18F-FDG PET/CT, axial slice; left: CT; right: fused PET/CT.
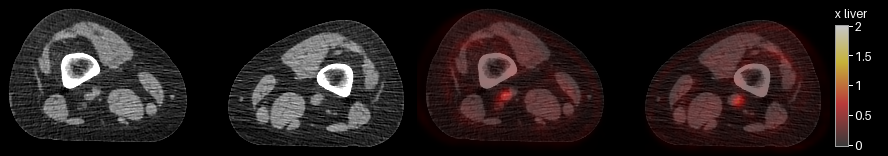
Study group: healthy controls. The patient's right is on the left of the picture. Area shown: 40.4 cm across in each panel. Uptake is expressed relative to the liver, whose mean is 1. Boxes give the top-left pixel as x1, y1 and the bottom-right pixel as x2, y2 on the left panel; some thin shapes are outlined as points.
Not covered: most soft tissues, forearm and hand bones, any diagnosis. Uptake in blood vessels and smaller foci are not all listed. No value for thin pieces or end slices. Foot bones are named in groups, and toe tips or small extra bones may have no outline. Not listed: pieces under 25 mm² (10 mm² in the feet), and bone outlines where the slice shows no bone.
Thighs.
The left femur is at x1=317 y1=63 x2=352 y2=96, about 0.1 x liver. The right femur is at x1=61 y1=53 x2=99 y2=88, about 0.2 x liver.